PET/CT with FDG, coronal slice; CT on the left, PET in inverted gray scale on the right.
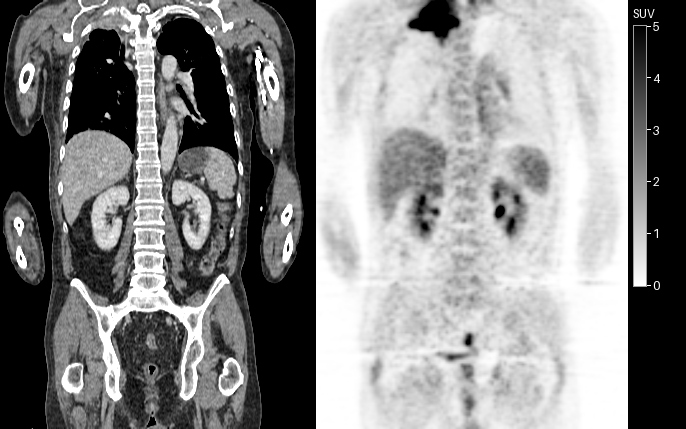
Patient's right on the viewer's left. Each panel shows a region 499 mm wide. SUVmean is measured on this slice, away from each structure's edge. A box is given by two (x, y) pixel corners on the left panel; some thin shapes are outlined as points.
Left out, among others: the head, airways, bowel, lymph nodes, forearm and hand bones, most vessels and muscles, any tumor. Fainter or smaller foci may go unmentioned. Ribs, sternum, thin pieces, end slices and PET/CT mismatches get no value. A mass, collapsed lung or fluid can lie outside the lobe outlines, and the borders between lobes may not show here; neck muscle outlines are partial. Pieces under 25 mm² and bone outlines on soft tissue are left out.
The plane lies in the back part of the trunk.
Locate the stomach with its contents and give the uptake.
At (178, 148)-(207, 171); mean SUV 1.3.
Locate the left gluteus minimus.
At (202, 307)-(217, 353).
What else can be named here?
Left kidney: (171, 180)-(210, 248); mean SUV 2.4
Upper lobe of the left lung: (157, 19)-(227, 98); mean SUV 0.5
Left gluteus maximus: (225, 416)-(228, 421)
Left pelvic bone: outline (220, 274) (225, 275) (228, 282) (225, 282) (215, 292) (201, 315) (201, 332) (199, 336) (203, 345) (203, 355) (195, 365) (196, 383) (194, 392) (185, 400) (180, 396) (182, 389) (181, 365) (183, 352) (188, 342) (188, 330) (182, 321) (182, 317) (185, 314) (183, 311) (185, 307) (198, 307) (201, 305); mean SUV 1.1
Left iliacus muscle: (190, 292)-(206, 304); mean SUV 0.7
Right gluteus minimus: (94, 326)-(95, 334)
Right iliac bone and ischium: outline (75, 277) (81, 281) (82, 286) (96, 305) (109, 307) (109, 314) (114, 322) (114, 327) (109, 332) (109, 342) (114, 350) (119, 367) (117, 389) (120, 396) (116, 400) (113, 400) (106, 389) (105, 375) (107, 365) (103, 359) (104, 345) (98, 331) (96, 313) (84, 299) (80, 290) (75, 286) (71, 286) (70, 283); mean SUV 1.2
Right scapula: outline (78, 0) (80, 0) (80, 1) (81, 2) (81, 5) (84, 7) (89, 7) (90, 6) (96, 6) (97, 5) (97, 4) (102, 4) (103, 3) (103, 2) (104, 2) (105, 1) (105, 0) (107, 0) (107, 1) (106, 2) (106, 3) (104, 3) (103, 4) (103, 5) (101, 5) (100, 6) (93, 6) (92, 7) (92, 8) (89, 8) (88, 9) (88, 10) (85, 10) (84, 11) (84, 12) (81, 12) (80, 13) (80, 14) (79, 14) (78, 15) (78, 16) (77, 16) (76, 17) (75, 20) (73, 22) (73, 25) (72, 26) (72, 40) (71, 41) (71, 42) (66, 42) (66, 41) (65, 40) (64, 40) (64, 39) (63, 38) (63, 34) (64, 33) (64, 32) (70, 32) (71, 31) (71, 24) (73, 21) (73, 19) (74, 18) (75, 15) (77, 15) (78, 14) (78, 13) (79, 13) (80, 12) (80, 6) (79, 5) (79, 2) (78, 1)
Right gluteus maximus: (72, 408)-(83, 426)
Upper lobe of the right lung: (72, 41)-(118, 93); mean SUV 0.5
Vertebrae (parts of 17 levels): (136, 4)-(149, 12) and (121, 7)-(140, 23) and (146, 7)-(164, 23) and (131, 24)-(142, 40) and (144, 24)-(154, 40) and (134, 41)-(153, 55) and (136, 54)-(154, 68) and (136, 69)-(154, 83) and (138, 84)-(154, 96) and (136, 99)-(154, 113) and (136, 114)-(156, 128) and (136, 131)-(156, 145) and (136, 148)-(158, 162) and (136, 165)-(160, 181) and (135, 184)-(163, 201) and (133, 206)-(164, 224) and (134, 229)-(163, 248) and (134, 251)-(163, 271) and (129, 274)-(164, 291); mean SUV 1.6
Left psoas muscle: (163, 206)-(181, 284); mean SUV 0.8
Right femur: (62, 363)-(82, 392); mean SUV 0.4
Right kidney: (91, 185)-(128, 250); mean SUV 2.5
Lower lobe of the right lung: (65, 73)-(135, 151); mean SUV 0.7
Right humerus: (19, 62)-(33, 93); mean SUV 0.7
Left scapula: outline (211, 0) (218, 0) (221, 18) (224, 22) (232, 22) (231, 29) (222, 31) (221, 19) (210, 6) (193, 5) (191, 3) (194, 2) (196, 4) (200, 2) (201, 4) (207, 4)
Right iliacus muscle: (93, 294)-(106, 304)
Left humerus: (263, 62)-(278, 100); mean SUV 0.5
Right adrenal: (122, 172)-(128, 181)
Left paraspinal muscles: (148, 0)-(164, 8)
Sacrum: (110, 290)-(182, 323); mean SUV 1.5
Left ribs: (166, 6)-(198, 18) and (152, 24)-(159, 31) and (205, 26)-(213, 35) and (153, 39)-(154, 44) and (216, 47)-(221, 57) and (221, 66)-(226, 76) and (227, 84)-(231, 95) and (230, 103)-(234, 117) and (235, 131)-(238, 145) and (238, 161)-(242, 173) and (237, 193)-(240, 205) and (230, 229)-(232, 235)
Right gluteus medius: (55, 288)-(89, 364); mean SUV 0.9
Lower lobe of the left lung: (179, 86)-(237, 160); mean SUV 0.6
Liver: (61, 131)-(131, 224); mean SUV 2.4
Spleen: (204, 148)-(235, 198); mean SUV 2.5
Pulmonary artery: (177, 73)-(193, 95); mean SUV 1.8
Left femur: (218, 358)-(242, 396); mean SUV 0.5
Right ribs: (107, 7)-(118, 12) and (121, 7)-(129, 14) and (82, 24)-(90, 35) and (123, 26)-(129, 31) and (130, 39)-(132, 44) and (73, 47)-(79, 57) and (69, 64)-(73, 74) and (66, 81)-(71, 93) and (63, 97)-(68, 110) and (63, 116)-(67, 132) and (60, 146)-(64, 160) and (58, 182)-(61, 194) and (63, 221)-(67, 231)
Aorta: (160, 112)-(177, 171) and (161, 56)-(176, 81); mean SUV 1.6
Left gluteus medius: (212, 285)-(243, 355); mean SUV 0.9
Right psoas muscle: (115, 208)-(132, 280); mean SUV 0.8
Increased uptake in or close to the left kidney lies at (179, 206)-(187, 218), (191, 217)-(198, 231) and (198, 195)-(202, 203); brightest of these: peak above the display maximum of SUV 5. On PET there is increased uptake at (101, 195)-(108, 213), (104, 221)-(112, 229) and (115, 210)-(121, 213), in or next to the right kidney (brightest of these: peak above the display maximum of SUV 5).
An area of increased uptake lies in the chest, right of the midline, covering (91, 0)-(143, 42); peak above the display maximum of SUV 5.
There is also increased uptake at (149, 335)-(154, 344) (peak above the display maximum of SUV 5), outside the named organs. Uptake is also increased at (133, 356)-(136, 357) (SUV up to 4.2 here).